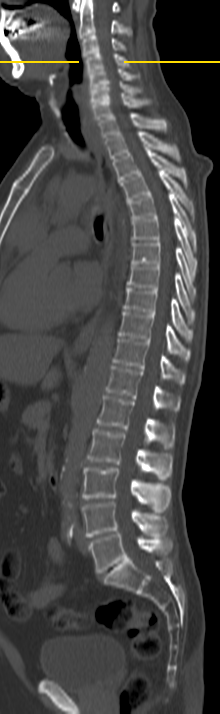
The yellow line on this side view shows where the following axial slice lies.
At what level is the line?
The slice is at C4.
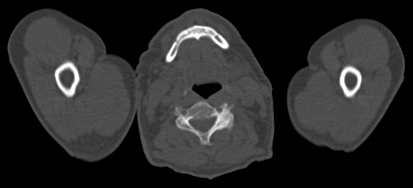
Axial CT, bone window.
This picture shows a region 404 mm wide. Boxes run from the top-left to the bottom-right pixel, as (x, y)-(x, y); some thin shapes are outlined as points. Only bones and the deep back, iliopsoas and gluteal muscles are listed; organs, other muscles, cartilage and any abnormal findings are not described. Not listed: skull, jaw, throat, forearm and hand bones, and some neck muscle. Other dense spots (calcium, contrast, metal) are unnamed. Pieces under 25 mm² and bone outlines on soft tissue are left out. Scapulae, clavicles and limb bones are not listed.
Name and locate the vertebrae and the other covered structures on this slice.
C4 vertebra: (174, 101)-(233, 144)